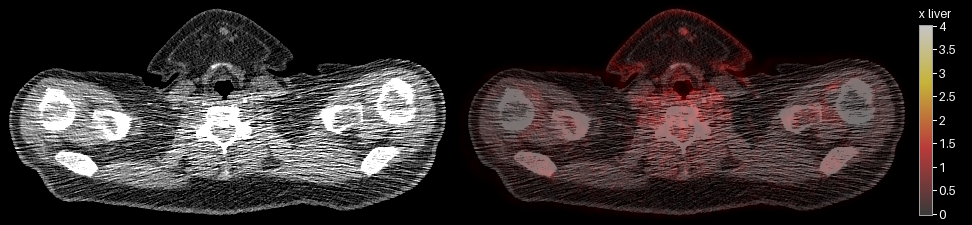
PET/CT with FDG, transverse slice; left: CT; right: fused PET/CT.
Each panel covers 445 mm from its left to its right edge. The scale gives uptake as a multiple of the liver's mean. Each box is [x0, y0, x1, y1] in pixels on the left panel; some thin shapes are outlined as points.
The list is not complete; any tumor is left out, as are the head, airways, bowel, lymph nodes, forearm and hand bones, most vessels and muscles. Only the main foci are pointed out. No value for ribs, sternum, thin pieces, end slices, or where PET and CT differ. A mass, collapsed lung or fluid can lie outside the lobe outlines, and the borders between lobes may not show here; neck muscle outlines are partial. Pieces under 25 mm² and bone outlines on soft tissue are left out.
Level of the middle cervical spine.
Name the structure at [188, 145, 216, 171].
Right deep back muscles (part), mean uptake 0.4 times the liver's.
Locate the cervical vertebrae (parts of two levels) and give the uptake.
At [212, 106, 229, 111] and [196, 109, 250, 150]; mean uptake 0.5 times the liver's.
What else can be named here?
Right scapula: [57, 150, 96, 176]; mean uptake 0.4 times the liver's
Left deep back muscles (part): [233, 142, 264, 170]; mean uptake 0.3 times the liver's
Left humerus: [373, 79, 415, 125]; mean uptake 0.1 times the liver's
Left scapula: [361, 146, 397, 174]; mean uptake 0.4 times the liver's
Right clavicle: [91, 111, 133, 140]; mean uptake 0.4 times the liver's
Left clavicle: [318, 105, 363, 132]; mean uptake 0.5 times the liver's
Right humerus: [38, 89, 79, 132]; mean uptake 0.1 times the liver's